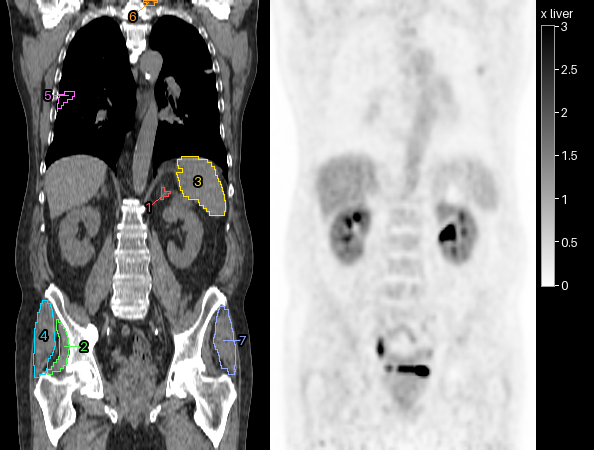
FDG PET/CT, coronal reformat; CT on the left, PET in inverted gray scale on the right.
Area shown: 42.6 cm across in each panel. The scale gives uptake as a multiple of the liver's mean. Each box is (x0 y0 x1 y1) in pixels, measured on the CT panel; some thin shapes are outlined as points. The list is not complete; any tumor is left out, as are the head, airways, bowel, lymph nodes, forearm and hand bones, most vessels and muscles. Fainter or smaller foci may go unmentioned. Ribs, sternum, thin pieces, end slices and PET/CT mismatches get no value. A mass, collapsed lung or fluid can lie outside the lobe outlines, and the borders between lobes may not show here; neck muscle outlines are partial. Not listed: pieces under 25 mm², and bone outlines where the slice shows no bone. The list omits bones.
The plane lies in the back part of the trunk.
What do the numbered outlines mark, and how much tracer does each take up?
1: left adrenal
2: right gluteus minimus, about 0.4 x liver
3: spleen, about 0.7 x liver
4: right gluteus medius, about 0.3 x liver
5: middle lobe of the right lung
6: left paraspinal muscles
7: left gluteus medius, about 0.3 x liver
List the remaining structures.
Right adrenal: (97 181 107 199)
Bladder: (118 366 157 377); peak above the display maximum of 3 x liver
Left kidney: (163 197 202 268); about 1.3 x liver
Right kidney: (59 206 100 265); about 1.6 x liver
Liver: (45 156 105 218); here 1.1 times the whole liver's mean
Lower lobe of the left lung: (153 84 227 177) and (155 72 168 105); about 0.2 x liver
Lower lobe of the right lung: (45 66 135 168); about 0.2 x liver
Upper lobe of the left lung: (149 16 217 105) and (180 91 181 99); about 0.2 x liver
Upper lobe of the right lung: (59 16 128 93); about 0.2 x liver
Aorta: (132 100 157 196) and (141 50 162 83); about 0.8 x liver
Pulmonary artery: (166 78 179 96)
Right paraspinal muscles: (113 0 127 5)
Left gluteus minimus: (202 325 217 374); about 0.3 x liver
Left iliopsoas muscle: outline 152,234 156,237 166,265 176,281 181,311 188,312 196,303 200,303 201,306 201,315 192,327 184,330 183,333 175,333 171,319 166,315 155,293 152,274 152,250 149,246; about 0.3 x liver
Right iliopsoas muscle: outline 108,237 111,244 112,259 110,286 97,308 91,312 85,327 82,327 77,321 73,321 69,315 66,300 74,303 75,306 80,306 81,309 86,308 86,284 97,256; about 0.3 x liver
On PET there is increased uptake at (118 366 120 371) and (128 366 158 377), in or next to the bladder (brightest of these: peak above the display maximum of 3 x liver). Increased uptake in or close to the left kidney lies at (169 225 185 243), (190 212 193 221) and (192 228 195 233); highest among them: peak above the display maximum of 3 x liver. Increased uptake in or close to the right kidney lies at (71 234 81 243) and (73 212 94 227); highest among them: peak above the display maximum of 3 x liver.
There is also increased uptake at (108 341 113 355) (peak above the display maximum of 3 x liver).